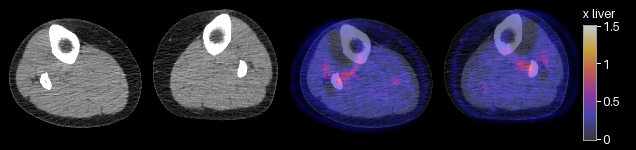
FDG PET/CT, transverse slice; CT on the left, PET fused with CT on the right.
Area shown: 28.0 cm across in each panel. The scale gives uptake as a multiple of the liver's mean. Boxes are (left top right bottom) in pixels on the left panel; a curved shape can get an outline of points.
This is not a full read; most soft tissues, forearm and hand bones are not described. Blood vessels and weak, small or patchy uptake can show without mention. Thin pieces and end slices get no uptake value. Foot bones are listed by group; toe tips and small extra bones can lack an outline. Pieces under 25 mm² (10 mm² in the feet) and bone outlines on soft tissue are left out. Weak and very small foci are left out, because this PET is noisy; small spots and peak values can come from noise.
Lower legs.
Anatomy and uptake:
Left fibula: (237 61 246 77)
Right fibula: (40 73 50 89)
Left tibia: (203 14 230 55); about 0.2 x liver
Right tibia: (49 24 79 64); about 0.2 x liver